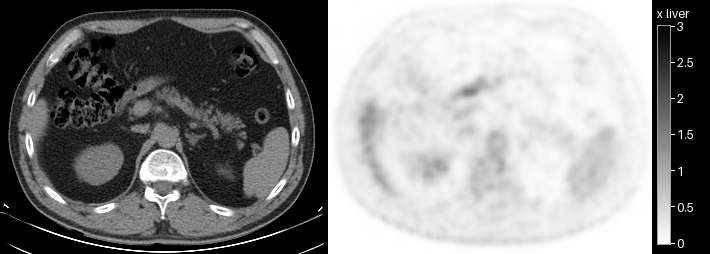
18F-FDG PET/CT, axial view; left: CT; right: PET, darker meaning more uptake.
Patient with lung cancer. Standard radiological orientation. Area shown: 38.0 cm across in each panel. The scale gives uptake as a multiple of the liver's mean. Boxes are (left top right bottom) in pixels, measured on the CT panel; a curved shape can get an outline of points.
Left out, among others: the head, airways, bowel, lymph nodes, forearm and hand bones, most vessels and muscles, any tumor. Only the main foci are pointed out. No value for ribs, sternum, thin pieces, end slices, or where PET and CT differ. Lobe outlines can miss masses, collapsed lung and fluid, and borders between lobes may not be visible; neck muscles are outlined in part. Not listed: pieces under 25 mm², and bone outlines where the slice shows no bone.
The slice passes through the abdomen.
[{"structure": "left adrenal gland", "location": "(185 133 202 145)"}, {"structure": "right kidney", "location": "(75 145 123 185)"}, {"structure": "liver", "location": "(32 99 49 141)", "uptake": "here 1.1 times the whole liver's mean"}, {"structure": "pancreas", "location": "outline 165,87 174,88 182,99 187,97 194,109 205,110 211,106 211,116 219,110 223,114 236,116 243,126 238,130 225,132 219,123 203,123 201,119 184,112 178,105 158,98 157,91 160,92 and (237 132 246 139) and (237 140 243 148)", "uptake": "mean uptake 0.2 times the liver's"}, {"structure": "spleen", "location": "(243 127 288 197)", "uptake": "mean uptake 0.6 times the liver's"}, {"structure": "stomach", "location": "(138 77 164 91)"}, {"structure": "aorta", "location": "(155 125 178 148)", "uptake": "mean uptake 0.8 times the liver's"}, {"structure": "inferior vena cava", "location": "(132 125 147 132)"}, {"structure": "portal and splenic vein", "location": "(132 101 150 115) and (207 124 216 133) and (190 123 197 127)"}, {"structure": "left deep back muscles", "location": "(168 200 224 232)", "uptake": "mean uptake 0.3 times the liver's"}, {"structure": "right deep back muscles", "location": "(94 198 157 230)", "uptake": "mean uptake 0.3 times the liver's"}, {"structure": "vertebrae (parts of two levels)", "location": "(140 150 185 180) and (145 188 152 195) and outline 151,193 160,197 174,194 177,198 165,204 162,214 159,204 146,197"}, {"structure": "right ribs", "location": "(28 91 34 106) and (26 134 32 156) and (45 188 64 203) and (95 204 115 212)"}, {"structure": "left ribs", "location": "(287 90 293 108) and (292 128 298 145) and (268 180 284 199) and (210 205 231 215)"}]